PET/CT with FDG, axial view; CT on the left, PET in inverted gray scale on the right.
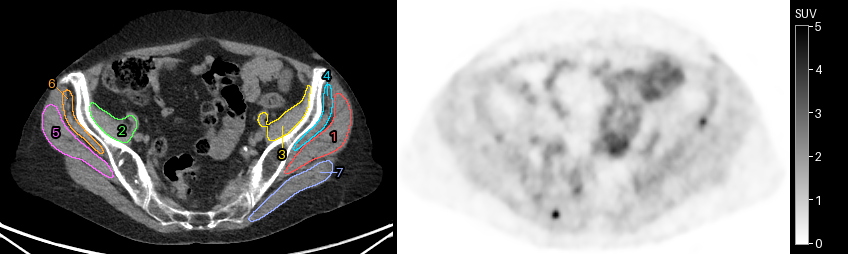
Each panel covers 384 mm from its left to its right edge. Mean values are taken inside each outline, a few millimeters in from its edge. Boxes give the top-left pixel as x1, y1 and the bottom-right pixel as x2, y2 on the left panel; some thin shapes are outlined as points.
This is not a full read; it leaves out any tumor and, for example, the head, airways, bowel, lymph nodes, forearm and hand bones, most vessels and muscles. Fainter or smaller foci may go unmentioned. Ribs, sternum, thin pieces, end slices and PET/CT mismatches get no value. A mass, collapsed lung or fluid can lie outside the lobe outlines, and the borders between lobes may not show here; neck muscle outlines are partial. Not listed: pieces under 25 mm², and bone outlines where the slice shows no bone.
The slice passes through the pelvis.
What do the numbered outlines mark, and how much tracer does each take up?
1: left gluteus medius, SUVmean 0.9
2: right iliopsoas, SUVmean 0.8
3: left iliopsoas, SUVmean 0.9
4: left gluteus minimus
5: right gluteus medius, SUVmean 0.9
6: right gluteus minimus, SUVmean 0.7
7: left gluteus maximus, SUVmean 0.9
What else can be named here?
Left iliac artery: x1=256 y1=130 x2=262 y2=139
Right iliac artery: x1=134 y1=134 x2=141 y2=140
Left iliac vein: x1=249 y1=136 x2=258 y2=145
Right iliac vein: x1=142 y1=137 x2=147 y2=142
Right gluteus maximus: outline 65,159 76,160 102,178 155,220 158,228 138,222 77,183 67,173; SUVmean 0.9
Left ilium: outline 315,69 329,72 320,89 319,117 294,142 276,177 252,205 249,192 253,169 268,146 304,117 311,99; SUVmean 1.5
Right ilium: outline 72,73 83,76 93,119 107,135 126,146 139,159 147,188 143,203 135,202 116,175 104,146 79,122 76,91 70,82 61,82; SUVmean 1.2
Sacrum: outline 144,171 157,198 168,208 195,213 214,212 215,217 222,220 228,214 222,209 247,193 249,210 239,222 221,220 213,227 204,221 194,221 189,228 179,222 162,224 146,209 149,188; SUVmean 1.3